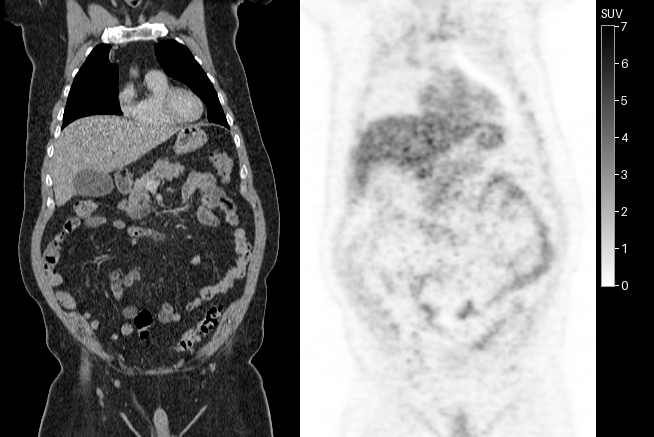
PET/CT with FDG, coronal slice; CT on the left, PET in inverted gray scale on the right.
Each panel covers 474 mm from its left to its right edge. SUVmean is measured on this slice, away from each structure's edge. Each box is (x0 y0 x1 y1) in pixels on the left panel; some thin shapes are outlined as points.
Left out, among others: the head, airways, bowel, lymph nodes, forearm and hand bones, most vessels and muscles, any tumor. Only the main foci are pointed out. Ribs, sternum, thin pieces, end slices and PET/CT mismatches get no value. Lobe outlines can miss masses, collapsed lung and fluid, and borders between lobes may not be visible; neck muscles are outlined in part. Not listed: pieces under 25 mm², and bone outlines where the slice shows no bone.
The plane lies in the front part of the trunk.
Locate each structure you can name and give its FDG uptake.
On this slice:
- Gallbladder: (73 171 111 196); mean SUV 0.9, well below the liver
- Liver: (51 116 178 205); mean SUV 3.1
- Middle lobe of the right lung: (63 83 121 127); mean SUV 0.5, well below the liver
- Upper lobe of the left lung: outline 167,39 177,41 180,45 186,47 205,73 224,114 227,124 225,127 219,123 208,121 206,103 186,83 169,76 164,68 161,67 157,59 155,45; mean SUV 0.4, well below the liver
- Upper lobe of the right lung: (73 45 116 85); mean SUV 0.7, well below the liver
- Pancreas: outline 164,159 169,163 178,163 183,167 182,173 177,177 173,177 170,181 167,179 163,181 161,179 155,179 154,181 147,179 144,182 144,187 147,189 149,197 147,211 137,218 129,217 124,209 124,201 127,203 129,200 129,191 136,180 139,180 152,170 156,161 163,161; mean SUV 2.2, below the liver
- Stomach with its contents: (173 126 207 153); mean SUV 2.7, similar to the liver
- Heart muscle: (159 86 203 123); mean SUV 2.1, below the liver
- Right atrium: (117 84 136 117); mean SUV 2.3, below the liver
- Left ventricle: (171 92 198 119); mean SUV 1.9, below the liver
- Right ventricle: (134 79 174 125); mean SUV 2.6, below the liver
- Aorta: (131 69 136 76)
- Portal or splenic vein: (145 180 158 190) and (112 148 116 151); mean SUV 2.0, below the liver
- Pulmonary artery: (145 69 164 80); mean SUV 2.0, below the liver
- Sternum: (115 23 153 42)
- Right ribs: (101 30 106 42) and (85 47 91 55) and (72 69 77 76) and (63 86 69 95) and (57 109 62 119) and (54 128 59 136) and (48 146 51 157) and (46 176 50 185) and (47 197 48 205)
- Left ribs: (161 24 166 35) and (176 38 182 42) and (194 56 201 65) and (208 73 213 82) and (218 94 222 104) and (226 114 232 125) and (235 135 238 145) and (240 165 246 177)